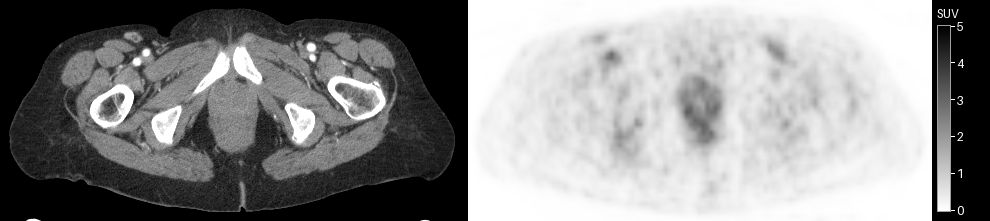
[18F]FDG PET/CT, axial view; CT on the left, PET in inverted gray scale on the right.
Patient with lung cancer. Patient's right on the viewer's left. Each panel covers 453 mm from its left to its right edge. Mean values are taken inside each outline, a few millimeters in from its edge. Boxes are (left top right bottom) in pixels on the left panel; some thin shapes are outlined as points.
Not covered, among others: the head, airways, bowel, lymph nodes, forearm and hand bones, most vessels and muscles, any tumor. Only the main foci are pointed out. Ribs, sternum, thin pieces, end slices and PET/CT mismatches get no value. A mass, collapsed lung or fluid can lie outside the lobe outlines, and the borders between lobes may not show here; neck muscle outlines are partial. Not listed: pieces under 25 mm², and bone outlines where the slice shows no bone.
Pelvic level.
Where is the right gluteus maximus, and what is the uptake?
At (87 131 211 180); mean SUV 0.7.
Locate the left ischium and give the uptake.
At (284 104 314 144); mean SUV 0.9.
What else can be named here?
Left pubis: (233 45 262 86); mean SUV 1.2
Right femur: (89 84 133 127); mean SUV 0.7
Left gluteus maximus: (267 121 383 178); mean SUV 0.6
Right pubis: outline 221,51 228,56 228,70 205,89 193,95 193,91 210,72
Right iliopsoas muscle: (118 68 135 84); mean SUV 0.8
Left iliopsoas muscle: (320 51 342 73); mean SUV 0.9
Right ischium: (152 105 182 144); mean SUV 1.3
Left femur: (327 76 384 119); mean SUV 0.8